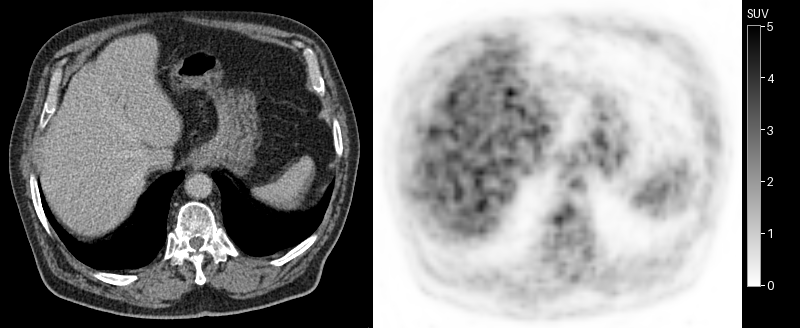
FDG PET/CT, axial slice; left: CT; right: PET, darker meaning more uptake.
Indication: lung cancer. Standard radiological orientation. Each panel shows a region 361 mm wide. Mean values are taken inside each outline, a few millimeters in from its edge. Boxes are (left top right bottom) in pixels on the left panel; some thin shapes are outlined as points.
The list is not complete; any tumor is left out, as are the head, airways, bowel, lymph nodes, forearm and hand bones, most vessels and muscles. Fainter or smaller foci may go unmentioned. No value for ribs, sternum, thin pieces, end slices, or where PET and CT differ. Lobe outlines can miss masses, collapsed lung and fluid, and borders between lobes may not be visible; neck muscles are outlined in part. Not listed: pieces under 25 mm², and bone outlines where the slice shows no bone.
Lower chest and upper abdomen.
Outlined structures:
- Liver: (40 33 180 217); SUVmean 2.5
- Left lower lobe: (214 176 331 255); SUVmean 0.2
- Right lower lobe: outline 180,173 183,177 168,199 163,243 150,262 136,268 95,268 81,262 64,245 41,203 43,198 49,214 67,235 86,244 96,244 113,238 131,223 146,192 164,179; SUVmean 0.4
- Spleen: outline 296,166 293,183 288,187 283,200 273,195 264,203 262,193 257,189 251,190 252,187 276,181 291,173
- Stomach: (169 52 260 175); SUVmean 1.4
- Aorta: (184 173 213 198); SUVmean 1.8
- Inferior vena cava: (149 161 159 168)
- Left deep back muscles: (204 259 262 291); SUVmean 1.1
- Right deep back muscles: (135 264 193 302); SUVmean 1.1
- Vertebrae (parts of two levels): (171 202 226 265) and (191 256 205 283); SUVmean 2.2
- Right ribs: (41 105 52 126) and outline 30,175 34,175 36,179 40,206 48,231 35,209 32,190 30,189 and (165 234 176 258) and (94 273 136 285)
- Left ribs: (314 81 323 91) and (334 119 342 154) and (218 230 237 255) and outline 314,235 316,235 316,238 311,242 311,245 299,254 294,255 280,265 272,263 272,261 283,258 295,247 299,246 301,242